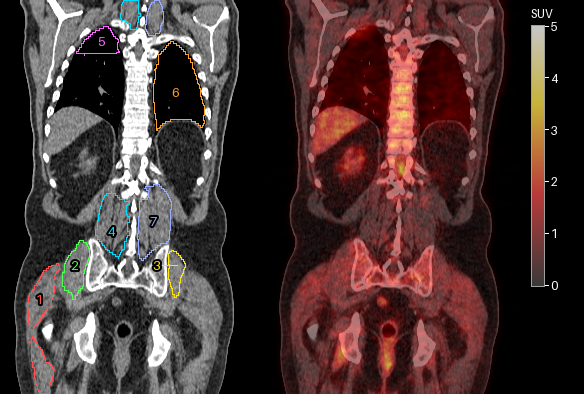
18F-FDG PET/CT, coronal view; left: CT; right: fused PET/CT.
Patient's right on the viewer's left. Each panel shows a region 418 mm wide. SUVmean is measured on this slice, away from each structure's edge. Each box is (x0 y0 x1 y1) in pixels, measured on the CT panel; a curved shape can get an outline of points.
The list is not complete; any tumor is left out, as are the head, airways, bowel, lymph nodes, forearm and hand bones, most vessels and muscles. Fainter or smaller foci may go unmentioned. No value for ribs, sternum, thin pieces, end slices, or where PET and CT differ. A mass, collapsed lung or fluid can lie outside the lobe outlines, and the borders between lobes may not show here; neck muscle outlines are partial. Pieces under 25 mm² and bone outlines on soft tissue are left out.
The plane lies in the back part of the trunk.
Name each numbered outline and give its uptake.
1: right gluteus maximus, mean SUV 0.8
2: right gluteus medius, mean SUV 1.1
3: left gluteus medius, mean SUV 1.0
4: right paraspinal muscles, mean SUV 0.7
5: upper lobe of the right lung, mean SUV 0.8
6: lower lobe of the left lung, mean SUV 0.9
7: left paraspinal muscles, mean SUV 0.7
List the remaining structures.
Right kidney: (79 148 94 172)
Liver: (46 107 100 153); mean SUV 2.0
Lower lobe of the right lung: (55 51 122 132); mean SUV 0.8
Left gluteus maximus: (178 272 220 393); mean SUV 0.9
Left iliac bone: (148 246 168 295); mean SUV 1.6
Left ischium: (148 319 170 367); mean SUV 0.9
Right iliac bone: (86 238 107 290); mean SUV 1.5
Right pelvic bone: (74 313 94 363); mean SUV 1.2
Sacrum: (101 259 152 292); mean SUV 1.5
Right femur: (43 325 51 339)
Left scapula: outline 224,8 227,9 227,16 225,20 221,20 215,26 211,36 213,61 212,68 210,70 210,34 207,28 203,25 200,25 199,23 198,25 193,20 193,17 195,17 197,21 198,19 198,22 200,24 205,23 207,26 212,26 219,20 219,17
Right scapula: outline 46,0 55,0 59,7 65,13 72,13 73,9 74,11 80,11 81,9 82,11 77,16 69,16 68,18 63,20 59,26 58,33 55,39 55,46 53,51 53,67 50,73 49,85 45,85 45,83 51,67 54,39 57,31 58,21 53,9; mean SUV 0.7
Vertebrae (parts of 17 levels): (142 6 145 10) and (139 17 143 25) and (122 21 127 29) and (130 30 145 38) and (142 36 155 50) and (127 38 136 46) and (127 49 147 67) and (127 68 147 80) and (127 83 146 95) and (125 96 148 108) and (123 111 148 121) and (123 124 147 136) and (122 139 146 153) and (123 156 129 166) and (141 156 147 168) and (139 171 141 179) and (112 171 127 183) and (142 171 148 183) and (128 180 138 194) and (121 191 126 198) and (144 191 146 198) and (131 199 135 211) and (131 216 135 230) and (130 231 134 245) and (127 244 134 256); mean SUV 2.3
Right ribs: (111 21 121 25) and (79 28 89 38) and (120 34 125 40) and (67 47 74 55) and (123 47 128 57) and (62 60 67 70) and (56 77 61 87) and (53 92 59 100) and (48 107 52 117) and (45 126 49 136) and (43 152 47 160) and (116 161 121 168) and (50 178 54 187)
Left ribs: outline 162,34 165,34 166,36 174,36 175,38 182,38 183,36 184,38 188,38 192,41 192,46 187,42 183,42 179,38 170,38 169,40 157,42 156,38 and (148 49 157 59) and (193 54 200 63) and (147 62 151 72) and (198 71 204 82) and (202 88 206 98) and (205 109 209 119) and (205 128 210 140) and (148 137 150 145) and (205 150 209 158) and (149 163 159 173) and (197 176 202 183)